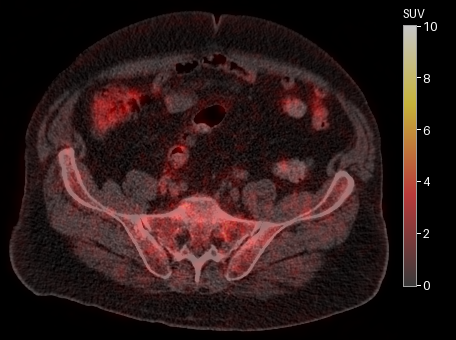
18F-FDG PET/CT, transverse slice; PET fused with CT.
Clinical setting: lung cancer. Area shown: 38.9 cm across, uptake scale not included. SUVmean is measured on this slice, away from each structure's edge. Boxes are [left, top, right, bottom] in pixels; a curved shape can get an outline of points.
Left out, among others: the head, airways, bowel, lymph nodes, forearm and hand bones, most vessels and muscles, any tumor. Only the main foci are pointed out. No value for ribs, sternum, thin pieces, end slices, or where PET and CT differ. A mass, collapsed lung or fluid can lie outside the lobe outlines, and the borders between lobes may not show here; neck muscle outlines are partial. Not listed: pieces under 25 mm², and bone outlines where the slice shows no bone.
Pelvic level.
Left iliac artery: [236, 170, 246, 178]. Right iliac artery: [158, 175, 169, 186]. Left iliac vein: [230, 189, 240, 200]. The right iliac vein is at [169, 184, 178, 197]. The left deep back muscles are at [202, 266, 225, 291], SUVmean 0.5. Right deep back muscles [169, 262, 191, 289]: SUVmean 1.2. The left gluteus maximus is at [244, 255, 322, 295], SUVmean 0.8. The right gluteus maximus is at [72, 242, 149, 288], SUVmean 0.8. Left gluteus medius, outline 352,196 355,199 354,220 342,240 328,246 301,249 268,263 262,261 264,253 279,236 299,225 325,221, SUVmean 0.8. The right gluteus medius is at outline 50,187 79,212 108,222 123,232 131,241 131,251 122,254 100,241 58,231 45,211 45,190, SUVmean 0.7. Right gluteus minimus: [70, 198, 86, 209]. Left iliopsoas, [242, 178, 329, 220], SUVmean 1.1. The right iliopsoas is at [81, 169, 157, 212], SUVmean 0.7. Left ilium, outline 338,170 345,170 351,176 352,189 337,208 318,217 287,224 269,241 248,274 234,280 226,277 230,261 259,231 259,222 281,222 308,212 326,197, SUVmean 1.9. Right ilium outline 70,147 74,150 81,181 98,201 119,212 141,215 141,226 154,238 165,259 166,277 153,274 145,266 129,233 117,218 85,206 67,191 58,155: SUVmean 1.9. Sacrum, [141, 196, 258, 280], SUVmean 2.3.